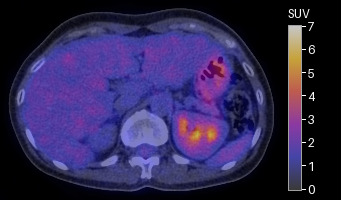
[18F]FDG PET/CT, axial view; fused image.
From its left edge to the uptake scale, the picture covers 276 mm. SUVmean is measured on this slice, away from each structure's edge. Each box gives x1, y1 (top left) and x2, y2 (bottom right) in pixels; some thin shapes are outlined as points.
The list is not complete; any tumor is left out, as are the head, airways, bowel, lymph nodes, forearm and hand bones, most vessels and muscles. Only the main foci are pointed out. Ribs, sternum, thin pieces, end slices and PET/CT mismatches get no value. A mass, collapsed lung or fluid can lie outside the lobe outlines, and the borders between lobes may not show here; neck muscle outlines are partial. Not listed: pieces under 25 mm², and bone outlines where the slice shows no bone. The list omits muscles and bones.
Abdominal level.
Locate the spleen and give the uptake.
At x1=212 y1=135 x2=249 y2=163; mean SUV 2.0.
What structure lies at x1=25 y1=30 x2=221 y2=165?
Liver, mean SUV 1.8.
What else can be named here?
Pancreas: x1=196 y1=100 x2=218 y2=114
Stomach with its contents: x1=196 y1=55 x2=232 y2=97; mean SUV 3.0
Right kidney: x1=87 y1=124 x2=117 y2=151
IVC: x1=113 y1=93 x2=138 y2=111; mean SUV 1.3
Portal or splenic vein: x1=121 y1=81 x2=135 y2=88 and x1=185 y1=98 x2=195 y2=105
Left adrenal: x1=176 y1=101 x2=181 y2=111
Aorta: x1=150 y1=93 x2=171 y2=114; mean SUV 1.4
Right adrenal: x1=110 y1=110 x2=123 y2=117
Left kidney: x1=173 y1=110 x2=227 y2=159; mean SUV 3.2
On PET there is increased uptake at x1=180 y1=120 x2=185 y2=131, x1=189 y1=127 x2=203 y2=141 and x1=206 y1=128 x2=215 y2=140, in or next to the left kidney (brightest of these: SUV up to 6.1 here).